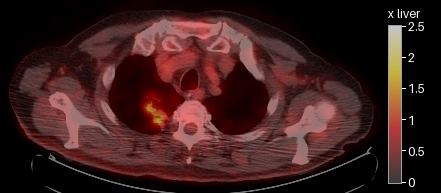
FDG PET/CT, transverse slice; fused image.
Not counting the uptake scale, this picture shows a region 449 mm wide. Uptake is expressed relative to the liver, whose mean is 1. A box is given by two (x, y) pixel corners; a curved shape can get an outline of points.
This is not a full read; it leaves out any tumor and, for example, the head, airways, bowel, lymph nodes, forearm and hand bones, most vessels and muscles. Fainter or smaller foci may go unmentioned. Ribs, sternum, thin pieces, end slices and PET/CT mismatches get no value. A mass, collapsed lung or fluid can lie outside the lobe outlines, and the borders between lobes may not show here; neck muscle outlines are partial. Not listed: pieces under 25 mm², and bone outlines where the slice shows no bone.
Level of the thoracic inlet.
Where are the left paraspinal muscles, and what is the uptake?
At (194, 141)-(220, 162); about 0.4 x liver.
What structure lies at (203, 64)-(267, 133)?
Upper lobe of the left lung, about 0.2 x liver.
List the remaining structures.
Left humerus: (312, 99)-(336, 127)
Vertebrae (parts of two levels): (179, 101)-(206, 117) and (174, 115)-(217, 146)
Right paraspinal muscles: (153, 138)-(184, 160); about 0.3 x liver
Right clavicle: (161, 35)-(181, 50); about 0.6 x liver
Left clavicle: (208, 34)-(230, 53); about 0.5 x liver
Left scapula: (283, 105)-(324, 163); about 0.3 x liver
Right ribs: (133, 33)-(152, 56) and (103, 67)-(113, 87) and (102, 102)-(116, 124) and (174, 113)-(177, 120)
Right scapula: outline (56, 91) (66, 93) (85, 115) (102, 127) (103, 131) (98, 125) (82, 124) (77, 130) (77, 145) (66, 147) (65, 143) (68, 138) (68, 132) (65, 113) (53, 107) (49, 102) (49, 97); about 0.4 x liver
Upper lobe of the right lung: (109, 56)-(183, 133); about 0.3 x liver
Sternum: (165, 21)-(221, 38)
Left ribs: (240, 37)-(262, 79) and (267, 98)-(276, 114) and (205, 115)-(214, 129) and (234, 131)-(260, 141)
Focal uptake in the lower neck or upper chest, right of the midline, next to the upper lobe of the right lung, at (155, 116)-(161, 122): up to 1.6 x liver. Focal uptake in the chest, right of the midline, next to the upper lobe of the right lung, at (146, 106)-(149, 111): up to 1.5 x liver.